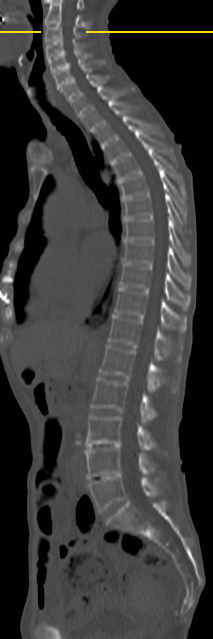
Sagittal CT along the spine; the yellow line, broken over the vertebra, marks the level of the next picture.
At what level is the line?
The line crosses the C3 vertebral body.
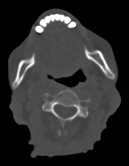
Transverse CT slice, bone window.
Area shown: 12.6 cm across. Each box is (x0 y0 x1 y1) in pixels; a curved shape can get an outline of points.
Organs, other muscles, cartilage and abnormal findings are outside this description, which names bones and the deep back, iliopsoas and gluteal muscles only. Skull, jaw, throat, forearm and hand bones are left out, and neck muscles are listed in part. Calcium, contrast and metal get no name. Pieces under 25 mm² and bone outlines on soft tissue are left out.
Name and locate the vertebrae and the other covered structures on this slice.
C3: (43 90 89 127)